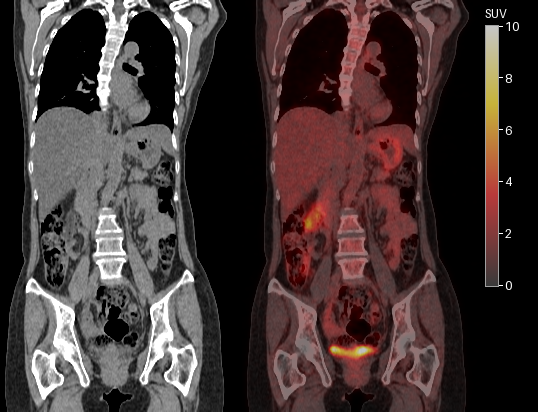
FDG PET/CT, coronal view; left: CT; right: fused PET/CT.
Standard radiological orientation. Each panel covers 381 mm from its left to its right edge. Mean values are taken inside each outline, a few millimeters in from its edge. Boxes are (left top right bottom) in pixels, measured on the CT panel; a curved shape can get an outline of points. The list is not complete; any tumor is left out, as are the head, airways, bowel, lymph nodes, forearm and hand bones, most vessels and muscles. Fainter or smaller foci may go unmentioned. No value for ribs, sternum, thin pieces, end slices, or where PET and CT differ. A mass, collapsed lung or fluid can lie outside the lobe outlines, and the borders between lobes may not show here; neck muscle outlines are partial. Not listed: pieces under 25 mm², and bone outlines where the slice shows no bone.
The plane lies in the middle of the trunk.
Urinary bladder at (121 348 131 353) and (90 348 92 351). Liver, (34 107 109 222) and (126 125 167 143), SUVmean about 1.8. Left lower lobe (140 84 174 130): SUVmean about 0.6. Right lower lobe (37 64 95 111): SUVmean about 0.5. The left upper lobe is at (126 13 175 93), SUVmean about 0.4. Right upper lobe, (44 9 105 66), SUVmean about 0.4. The pancreas is at (132 170 147 181), SUVmean about 2.0. The stomach is at (127 137 161 168), SUVmean about 2.6. Myocardium at (128 101 149 121). Left atrium, (110 79 133 108), SUVmean about 1.4. Aorta (101 144 122 205) and (124 41 138 57): SUVmean about 1.5. Left iliac vein: (117 277 130 286) and (138 292 144 306). Right iliac vein, (82 266 98 302), SUVmean about 1.2. Inferior vena cava, (87 155 103 226) and (92 112 108 134), SUVmean about 1.4. Portal and splenic vein: (128 169 136 181). The pulmonary artery is at (129 60 141 68). The left gluteus medius is at (176 283 199 342), SUVmean about 0.8. The right gluteus medius is at (24 294 43 353), SUVmean about 0.7. Left gluteus minimus (167 300 183 342): SUVmean about 0.8. Right gluteus minimus, (37 302 55 349), SUVmean about 0.8. Left iliopsoas, outline 129,242 149,273 153,293 156,294 162,288 172,285 159,301 148,301 135,286 131,264 129,263, SUVmean about 0.8. Right iliopsoas (52 255 88 306): SUVmean about 0.8. The left ilium, acetabulum and ischium are at outline 186,270 191,273 192,282 187,282 175,289 167,300 167,321 169,322 172,338 162,345 163,355 153,363 147,375 147,381 142,385 139,376 145,366 153,329 150,309 154,303 161,300 170,291 170,288 179,282, SUVmean about 1.0. Right ilium, acetabulum and ischium, outline 30,277 36,281 39,287 71,309 73,313 72,332 78,346 83,370 88,378 86,387 81,385 72,363 63,357 61,350 53,342 53,335 56,329 56,315 53,305 46,297 37,295 32,291 25,291, SUVmean about 0.9. The left clavicle is at (170 0 194 10), SUVmean about 0.6. The right clavicle is at (63 0 68 1). Left femur, (159 337 196 396), SUVmean about 0.7. Right femur, (32 345 62 400), SUVmean about 0.7. Left scapula outline 176,9 179,9 180,14 184,17 187,17 191,22 191,31 188,41 186,78 183,95 181,95 180,90 184,83 186,72 187,36 184,28 178,21 175,20 174,11 and (195 0 210 8): SUVmean about 1.0. The right scapula is at outline 55,0 62,0 63,2 62,4 62,6 61,8 59,8 58,10 56,10 55,12 52,12 51,14 48,14 47,16 45,17 44,20 41,22 40,24 40,27 38,28 38,31 37,32 37,35 36,36 36,40 34,43 34,48 33,49 33,53 32,54 33,56 33,66 32,67 32,74 30,74 30,69 31,68 31,62 32,61 32,49 33,48 33,45 34,44 34,41 35,40 35,36 37,33 37,28 40,23 40,13 41,12 41,9 43,8 43,7 45,5 45,4 47,3 47,2 54,2, SUVmean about 0.9. Vertebrae (parts of 11 levels) (98 0 113 8) and (124 0 139 6) and (107 9 127 25) and (106 26 125 40) and (102 37 120 53) and (99 51 116 65) and (98 64 111 78) and (98 79 108 91) and (98 92 108 104) and (95 215 120 231) and (93 238 125 254) and (96 258 125 278): SUVmean about 2.0. The right ribs are at (84 0 96 5) and (100 9 105 14) and (61 17 69 25) and (51 30 55 38) and (42 45 48 55) and (37 66 42 76) and (35 84 39 96) and (32 107 36 121) and (30 133 34 147) and (29 161 32 173) and (34 191 36 199). Left ribs at (140 0 149 8) and (129 11 135 16) and (162 19 169 27) and (173 37 177 46) and (176 54 178 65) and (175 73 178 83) and (175 94 178 104) and (173 110 177 124) and (172 135 175 147) and (176 161 177 171).
On PET there is increased uptake at (87 345 131 359), in or next to the urinary bladder (peak over SUV 10, where the scale ends).
There is also increased uptake at (62 206 78 229) (peak SUV 6.4 in this picture).